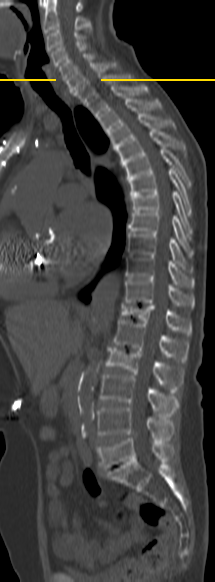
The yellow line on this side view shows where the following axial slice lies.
The line runs through the body of C6.
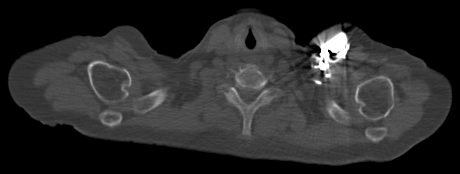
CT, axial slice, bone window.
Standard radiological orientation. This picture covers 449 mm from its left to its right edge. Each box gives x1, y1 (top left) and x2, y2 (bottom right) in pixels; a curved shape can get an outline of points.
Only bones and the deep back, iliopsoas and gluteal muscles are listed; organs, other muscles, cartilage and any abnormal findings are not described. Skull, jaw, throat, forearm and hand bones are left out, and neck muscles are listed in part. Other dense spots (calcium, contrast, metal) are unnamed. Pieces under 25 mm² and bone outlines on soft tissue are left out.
Structures:
- C6 vertebra: x1=225 y1=66 x2=273 y2=87
- Part of C7: outline 224,83 233,87 248,103 267,88 257,87 263,83 263,86 273,86 282,93 254,111 249,133 243,133 243,114 225,93 218,90
- Left clavicle: x1=326 y1=101 x2=354 y2=122
- Right clavicle: x1=132 y1=89 x2=166 y2=112
- Left humerus: x1=354 y1=75 x2=394 y2=120
- Right humerus: x1=87 y1=60 x2=130 y2=106
- Left scapula: x1=366 y1=127 x2=386 y2=141
- Right scapula: x1=100 y1=106 x2=121 y2=126
- Left deep back muscles (part): x1=254 y1=107 x2=280 y2=133
- Right deep back muscles (part): x1=212 y1=102 x2=239 y2=130